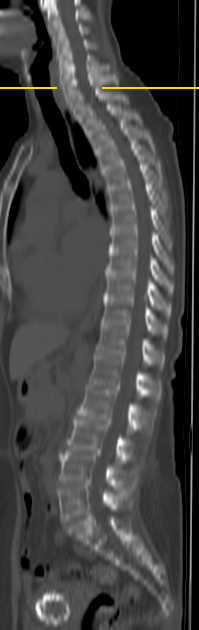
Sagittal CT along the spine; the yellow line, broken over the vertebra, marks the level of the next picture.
The slice is at C7.
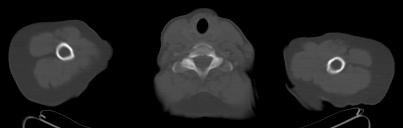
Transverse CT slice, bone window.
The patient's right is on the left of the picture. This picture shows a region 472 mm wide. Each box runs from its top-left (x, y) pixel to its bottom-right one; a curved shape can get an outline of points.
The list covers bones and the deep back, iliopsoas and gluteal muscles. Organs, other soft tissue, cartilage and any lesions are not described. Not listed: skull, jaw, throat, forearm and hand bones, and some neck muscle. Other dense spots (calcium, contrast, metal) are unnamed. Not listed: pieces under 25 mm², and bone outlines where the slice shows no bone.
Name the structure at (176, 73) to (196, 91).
Right paraspinal muscles (part).
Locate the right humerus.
At (56, 42) to (74, 61).
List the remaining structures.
Left paraspinal muscles (part): (208, 75) to (225, 92)
Part of T1: (172, 62) to (186, 72) and (221, 62) to (232, 70)
C7: (182, 43) to (228, 78)
Left humerus: (326, 56) to (345, 74)